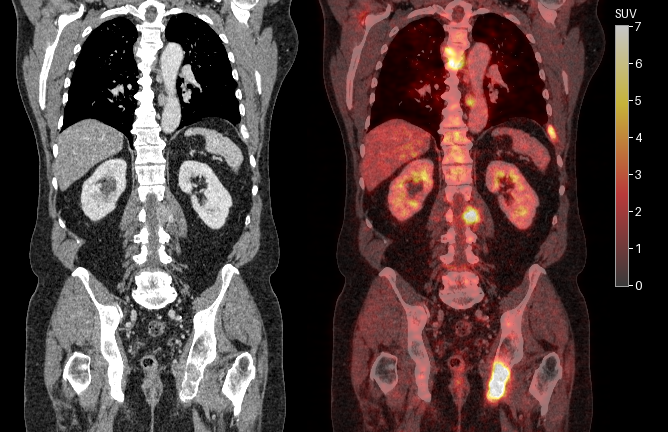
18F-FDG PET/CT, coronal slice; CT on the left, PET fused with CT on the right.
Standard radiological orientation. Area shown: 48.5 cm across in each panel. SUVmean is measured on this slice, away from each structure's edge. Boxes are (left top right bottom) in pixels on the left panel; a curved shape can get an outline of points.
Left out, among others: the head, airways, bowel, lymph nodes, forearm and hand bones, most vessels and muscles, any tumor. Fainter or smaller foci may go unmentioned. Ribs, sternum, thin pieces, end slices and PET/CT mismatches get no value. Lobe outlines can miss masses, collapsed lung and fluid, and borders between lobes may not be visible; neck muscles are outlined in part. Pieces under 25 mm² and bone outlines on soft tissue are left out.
The plane lies in the back part of the trunk.
Anatomy and uptake:
Left kidney: (179 161 231 228); SUVmean about 2.6
Right kidney: (81 159 126 220); SUVmean about 2.8
Liver: (54 118 122 190); SUVmean about 2.2
Left lower lobe: (177 84 239 128); SUVmean about 0.5
Right lower lobe: (62 59 137 145); SUVmean about 0.7
Left upper lobe: (165 13 236 89); SUVmean about 0.7
Right upper lobe: (73 18 136 76); SUVmean about 0.6
Spleen: outline 194,127 214,129 239,148 242,160 236,171 226,162 223,155 205,149 205,137 201,133 185,135 186,129; SUVmean about 1.7
Aorta: (160 43 182 132); SUVmean about 1.9
Portal and splenic vein: (213 156 221 160)
Pulmonary artery: (182 67 192 78)
Right deep back muscles: (127 0 142 4)
Right gluteus maximus: (49 333 54 343)
Left gluteus medius: (224 275 259 348); SUVmean about 0.9
Right gluteus medius: (52 278 90 355); SUVmean about 1.0
Left gluteus minimus: (214 305 231 351); SUVmean about 0.9
Right gluteus minimus: (93 314 98 337)
Left iliacus: (194 279 221 310); SUVmean about 0.7
Left psoas: (167 193 185 238); SUVmean about 1.1
Right psoas: (122 189 135 232); SUVmean about 1.1
Right iliacus: (90 279 112 303); SUVmean about 0.6
Left ilium, acetabulum and ischium: outline 225,264 231,264 237,269 238,273 234,273 231,277 215,309 214,319 212,320 212,332 215,337 215,357 204,366 203,375 198,381 195,395 192,398 181,400 179,393 185,378 185,365 187,364 195,333 193,318 198,311 210,305 218,295 222,286 222,268; SUVmean about 1.5 away from the focus
Right hip bone: outline 76,268 84,268 86,270 88,282 95,297 102,304 114,307 118,314 118,321 112,335 122,362 119,380 122,400 117,400 111,395 111,386 108,378 109,363 101,353 101,317 85,285 78,276 73,275 73,271; SUVmean about 1.4
Sacrum: (133 292 172 308); SUVmean about 1.2
Left femur: (222 352 254 414); SUVmean about 0.7
Right femur: (63 352 90 393); SUVmean about 0.6
Left humerus: (232 0 257 9); SUVmean about 0.7
Left scapula: (230 0 248 25) and (255 71 259 92); SUVmean about 1.5
Right scapula: outline 80,4 82,11 79,17 66,24 58,36 45,78 44,105 41,108 39,100 40,73 46,49 57,34 59,14 61,12 75,13; SUVmean about 1.2
Vertebrae (parts of 17 levels): (139 0 164 10) and (125 4 143 19) and outline 157,9 163,9 164,11 160,19 161,25 151,25 150,27 148,25 143,25 144,22 152,23 155,20 155,18 159,14 157,12 and (141 28 161 43) and (141 43 160 57) and (138 54 154 67) and (139 68 149 79) and (138 81 152 94) and (135 95 154 110) and (133 111 158 126) and (131 128 162 143) and (135 146 164 162) and (135 165 164 183) and (138 186 164 200) and (139 209 143 220) and (161 214 170 218) and (133 227 146 242) and (159 228 168 242) and (132 245 145 262) and (159 245 170 262) and (134 271 173 293); SUVmean about 2.6 outside the focus
Right ribs: (101 6 126 17) and (137 24 140 30) and (82 26 90 36) and (73 44 79 53) and (69 61 73 68) and (64 78 69 87) and (63 93 67 103) and (59 116 62 126) and (52 144 56 155) and (52 178 56 188) and (59 219 64 226)
Left ribs: (166 8 179 13) and (198 15 211 23) and (162 25 164 30) and (219 34 226 42) and (228 52 233 61) and (232 69 237 79) and (236 89 240 98) and (240 103 243 115) and (241 125 247 137) and (250 155 254 165) and (252 186 256 193) and (245 216 249 223)
Increased uptake in or close to the left kidney lies at (190 171 195 175), (202 173 209 180) and (213 209 218 213); brightest of these: peak SUV 4.8 in this picture. On PET there is increased uptake at (102 201 109 205), (106 172 110 175) and (107 170 120 181), in or next to the right kidney (highest among them: peak SUV 5.0 in this picture).
An area of increased uptake lies in the left hip bone, covering (180 361 202 398); peak over SUV 7, where the scale ends. There is a focus of increased uptake in the abdomen, near the midline, next to the left psoas (peak over SUV 7, where the scale ends), at (155 206 171 223). There is a focus of increased uptake at the edge of the spine (peak over SUV 7, where the scale ends), at (137 46 157 69). Focal uptake in a left rib, at (241 127 246 134): peak SUV 5.7 in this picture. A focus of increased uptake lies in the chest, left of the midline, next to the aorta, at (159 97 165 104); peak SUV 5.4 in this picture. At the edge of a vertebra, degenerative change or muscle can take up FDG; infection, inflammation or a tumor can look the same.